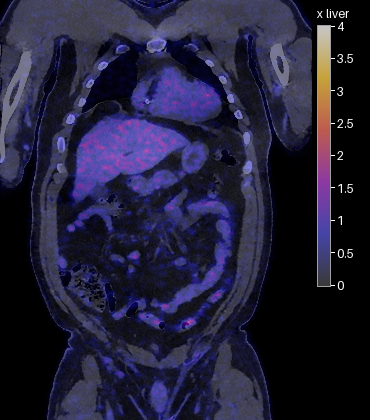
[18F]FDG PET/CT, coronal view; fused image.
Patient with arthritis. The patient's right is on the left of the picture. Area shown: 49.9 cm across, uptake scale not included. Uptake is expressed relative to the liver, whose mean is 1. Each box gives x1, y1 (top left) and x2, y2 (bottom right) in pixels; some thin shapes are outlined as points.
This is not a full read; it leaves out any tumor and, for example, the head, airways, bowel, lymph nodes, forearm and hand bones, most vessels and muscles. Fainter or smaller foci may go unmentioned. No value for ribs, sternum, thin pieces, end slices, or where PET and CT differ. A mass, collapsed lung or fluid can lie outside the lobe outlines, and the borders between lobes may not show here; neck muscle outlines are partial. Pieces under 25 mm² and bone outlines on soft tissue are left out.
The plane lies in the front part of the trunk.
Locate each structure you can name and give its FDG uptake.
[{"structure": "gallbladder", "location": "x1=88 y1=184 x2=106 y2=198", "uptake": "about 0.5 x liver"}, {"structure": "liver", "location": "x1=72 y1=117 x2=189 y2=201", "uptake": "here 1.0 times the whole liver's mean"}, {"structure": "middle lobe of the right lung", "location": "x1=82 y1=76 x2=134 y2=109", "uptake": "about 0.2 x liver"}, {"structure": "upper lobe of the left lung", "location": "outline 180,47 193,50 197,56 209,65 220,80 228,100 224,99 214,85 193,74 188,66 171,54 173,49 179,49 and x1=233 y1=116 x2=237 y2=120", "uptake": "about 0.2 x liver"}, {"structure": "upper lobe of the right lung", "location": "x1=98 y1=49 x2=137 y2=78", "uptake": "about 0.2 x liver"}, {"structure": "pancreas", "location": "x1=140 y1=169 x2=177 y2=194 and x1=179 y1=171 x2=183 y2=176", "uptake": "about 0.7 x liver"}, {"structure": "stomach with its contents", "location": "x1=182 y1=141 x2=209 y2=171 and x1=132 y1=176 x2=146 y2=190", "uptake": "about 0.7 x liver"}, {"structure": "heart muscle", "location": "x1=183 y1=85 x2=220 y2=119", "uptake": "about 0.9 x liver"}, {"structure": "right atrium", "location": "x1=132 y1=84 x2=144 y2=103", "uptake": "about 0.8 x liver"}, {"structure": "left ventricle", "location": "x1=197 y1=94 x2=215 y2=111", "uptake": "about 1.0 x liver"}, {"structure": "right ventricle", "location": "x1=149 y1=67 x2=201 y2=121", "uptake": "about 0.8 x liver"}, {"structure": "left humerus", "location": "x1=271 y1=41 x2=288 y2=84", "uptake": "about 0.2 x liver"}, {"structure": "right humerus", "location": "outline 28,46 31,50 31,64 17,103 3,127 3,158 0,160 4,95 18,66 21,52", "uptake": "about 0.2 x liver"}, {"structure": "sternum", "location": "x1=147 y1=35 x2=164 y2=51"}, {"structure": "right ribs", "location": "x1=116 y1=45 x2=121 y2=51 and x1=98 y1=61 x2=107 y2=69 and x1=86 y1=80 x2=93 y2=86 and x1=79 y1=99 x2=84 y2=105 and x1=66 y1=115 x2=73 y2=123 and x1=57 y1=137 x2=64 y2=151 and x1=57 y1=164 x2=61 y2=171"}, {"structure": "left ribs", "location": "x1=205 y1=60 x2=213 y2=66 and x1=218 y1=76 x2=225 y2=83 and x1=227 y1=95 x2=232 y2=101 and x1=235 y1=111 x2=241 y2=118 and x1=244 y1=132 x2=248 y2=144 and x1=244 y1=161 x2=250 y2=173"}]